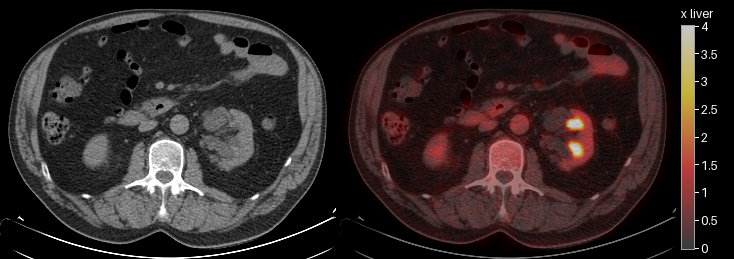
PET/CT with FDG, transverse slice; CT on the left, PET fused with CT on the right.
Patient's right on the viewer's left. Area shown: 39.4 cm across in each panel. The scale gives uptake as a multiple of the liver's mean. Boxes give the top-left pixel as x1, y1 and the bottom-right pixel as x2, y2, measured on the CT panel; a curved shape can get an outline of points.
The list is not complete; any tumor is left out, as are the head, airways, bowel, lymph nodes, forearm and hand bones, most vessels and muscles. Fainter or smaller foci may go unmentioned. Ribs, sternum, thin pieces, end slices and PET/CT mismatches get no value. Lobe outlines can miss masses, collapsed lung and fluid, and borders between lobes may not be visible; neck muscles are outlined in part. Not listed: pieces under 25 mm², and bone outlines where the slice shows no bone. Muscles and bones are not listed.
Abdomen.
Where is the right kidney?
At x1=83 y1=134 x2=109 y2=167.
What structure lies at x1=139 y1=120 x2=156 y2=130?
IVC.
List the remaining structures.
Left kidney: x1=217 y1=109 x2=253 y2=170; about 1.8 x liver
Aorta: x1=170 y1=115 x2=188 y2=134; about 0.9 x liver
Increased uptake in or close to the left kidney lies at x1=226 y1=118 x2=243 y2=129 and x1=228 y1=142 x2=243 y2=156; highest among them: peak above the display maximum of 4 x liver.